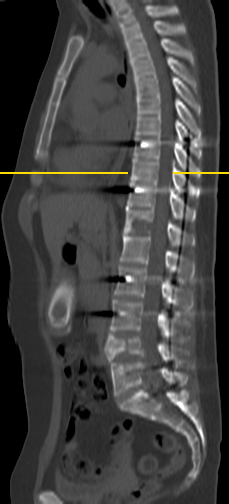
The yellow line on this side view shows where the following axial slice lies.
The slice is at T10.
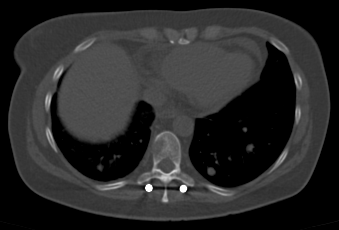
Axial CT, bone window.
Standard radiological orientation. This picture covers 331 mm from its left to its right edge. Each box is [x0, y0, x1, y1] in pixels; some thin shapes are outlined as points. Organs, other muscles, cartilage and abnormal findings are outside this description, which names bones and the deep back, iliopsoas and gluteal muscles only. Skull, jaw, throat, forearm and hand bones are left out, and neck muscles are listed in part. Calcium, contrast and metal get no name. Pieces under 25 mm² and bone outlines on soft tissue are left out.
Part of T9 at [163, 190, 166, 201]. T10 vertebra at [138, 131, 194, 186]. Left 6th rib at [272, 39, 288, 53]. The left 7th rib is at [295, 74, 300, 89]. Left 8th rib: [295, 106, 300, 124]. Left 9th rib: [267, 150, 286, 173]. Left 10th rib at [206, 183, 232, 195]. Right 6th rib at [73, 39, 94, 52]. The right 7th rib is at [53, 66, 62, 81]. Right 8th rib at [46, 93, 51, 110]. The right 9th rib is at [46, 128, 57, 152]. The right 10th rib is at [96, 180, 127, 189]. The left deep back muscles are at [170, 191, 212, 204]. The right deep back muscles are at [120, 188, 160, 201].